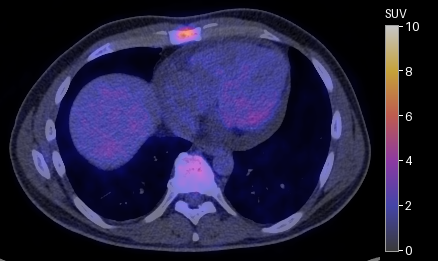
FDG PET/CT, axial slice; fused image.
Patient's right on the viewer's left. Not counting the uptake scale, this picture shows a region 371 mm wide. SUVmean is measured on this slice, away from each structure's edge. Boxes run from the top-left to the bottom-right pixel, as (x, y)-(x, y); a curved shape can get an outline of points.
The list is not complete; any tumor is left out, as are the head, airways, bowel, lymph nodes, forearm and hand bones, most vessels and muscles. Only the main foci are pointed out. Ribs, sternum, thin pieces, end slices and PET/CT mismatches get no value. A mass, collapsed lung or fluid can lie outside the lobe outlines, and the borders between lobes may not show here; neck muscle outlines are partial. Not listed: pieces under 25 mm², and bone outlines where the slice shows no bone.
Level of the lung bases and upper abdomen.
| Structure | Location | Uptake |
|---|---|---|
| liver | (70, 76)-(155, 164) | SUVmean 2.3 |
| left lower lobe | (226, 103)-(331, 222) | SUVmean 0.7 |
| right lower lobe | outline (67, 91) (75, 91) (68, 111) (69, 138) (77, 152) (101, 170) (114, 170) (125, 165) (149, 137) (177, 137) (189, 143) (188, 149) (172, 160) (165, 189) (148, 212) (128, 219) (106, 218) (79, 198) (67, 175) (56, 139) (56, 119) | SUVmean 0.7 |
| right middle lobe | (69, 48)-(160, 92) | SUVmean 0.5 |
| left upper lobe | (289, 50)-(328, 109) | SUVmean 0.4 |
| myocardium | outline (260, 48) (280, 51) (288, 62) (285, 104) (282, 118) (271, 132) (262, 138) (249, 138) (233, 128) (259, 125) (269, 116) (281, 75) (281, 63) (276, 56) (258, 56) (243, 68) (220, 103) (219, 116) (213, 112) (210, 100) (232, 66) | SUVmean 1.7 |
| right atrium | (160, 76)-(206, 127) | SUVmean 1.5 |
| left ventricle | (218, 56)-(280, 127) | SUVmean 2.2 |
| right ventricle | (180, 40)-(259, 101) | SUVmean 1.6 |
| aorta | (212, 151)-(234, 175) | SUVmean 1.6 |
| inferior vena cava | (169, 120)-(197, 138) | - |
| left deep back muscles | (201, 216)-(245, 238) | SUVmean 0.7 |
| right deep back muscles | (147, 214)-(189, 238) | SUVmean 0.6 |
| right scapula | (32, 150)-(49, 177) | - |
| sternum | (169, 28)-(202, 43) | - |
| vertebrae (parts of two levels) | (173, 157)-(215, 195) and (175, 205)-(215, 222) and (193, 233)-(197, 239) | - |
| right ribs | (87, 43)-(112, 61) and (55, 79)-(68, 102) and (46, 120)-(55, 141) and (53, 153)-(65, 176) and outline (169, 185) (176, 195) (161, 215) (151, 221) (144, 222) (162, 203) and (75, 197)-(112, 227) | - |
| left ribs | (260, 30)-(279, 39) and (313, 60)-(331, 90) and (330, 113)-(340, 138) and (320, 154)-(332, 187) and (213, 189)-(234, 214) and (263, 214)-(300, 232) | - |
A focus of increased uptake lies in the sternum, at (177, 28)-(195, 39); peak SUV 6.4 in this picture. A focus of increased uptake lies in the spine, at (194, 166)-(201, 173); peak SUV 4.3 in this picture.